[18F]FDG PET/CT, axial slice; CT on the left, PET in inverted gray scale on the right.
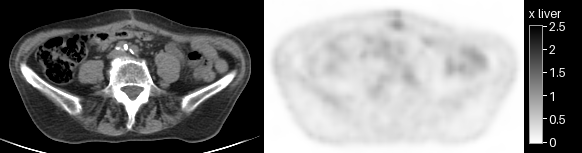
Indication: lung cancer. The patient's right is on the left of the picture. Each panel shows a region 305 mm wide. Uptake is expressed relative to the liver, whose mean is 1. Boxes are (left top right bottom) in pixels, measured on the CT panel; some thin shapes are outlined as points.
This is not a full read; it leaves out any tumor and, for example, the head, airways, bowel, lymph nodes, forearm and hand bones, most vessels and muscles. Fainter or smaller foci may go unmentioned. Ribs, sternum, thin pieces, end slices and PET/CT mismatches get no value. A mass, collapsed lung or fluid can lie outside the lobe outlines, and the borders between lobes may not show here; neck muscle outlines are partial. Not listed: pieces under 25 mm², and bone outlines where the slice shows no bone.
Lower abdomen, at the iliac crests.
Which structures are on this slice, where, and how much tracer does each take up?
| Structure | Location | Uptake |
|---|---|---|
| left common iliac artery | (129 45 138 54) | - |
| right common iliac artery | (116 42 127 51) | - |
| left common iliac vein | (120 52 126 56) | - |
| right common iliac vein | (109 51 116 57) | - |
| left deep back muscles | (137 107 179 132) | mean uptake 0.3 times the liver's |
| right deep back muscles | (81 103 125 134) | mean uptake 0.3 times the liver's |
| right gluteus medius | (45 93 61 107) | - |
| left psoas | (156 53 178 83) | mean uptake 0.2 times the liver's |
| right psoas | (79 60 102 83) | mean uptake 0.3 times the liver's |
| left ilium | outline 230,73 234,74 224,87 192,109 182,108 185,97 | - |
| right ilium | outline 22,65 51,87 77,98 79,113 70,113 54,97 30,83 21,70 | mean uptake 0.5 times the liver's |
| vertebra | outline 122,60 143,63 152,83 161,91 147,96 147,100 134,113 129,128 129,115 124,103 113,94 104,96 101,93 110,83 114,63 | mean uptake 0.6 times the liver's |